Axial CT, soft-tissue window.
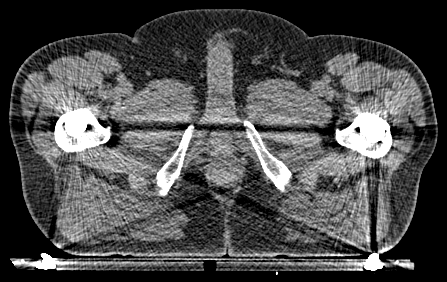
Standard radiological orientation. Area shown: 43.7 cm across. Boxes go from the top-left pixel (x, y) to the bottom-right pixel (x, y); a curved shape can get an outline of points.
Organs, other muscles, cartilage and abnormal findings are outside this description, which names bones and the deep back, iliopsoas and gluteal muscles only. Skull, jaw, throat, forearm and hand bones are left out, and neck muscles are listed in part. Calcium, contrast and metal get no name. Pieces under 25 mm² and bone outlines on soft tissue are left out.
Pelvic level.
| Structure | Location |
|---|---|
| left ischiopubic ramus and ischium | outline (245, 120) (254, 126) (267, 152) (289, 171) (283, 189) (276, 187) (264, 172) (245, 133) |
| right ischiopubic ramus and ischium | outline (191, 125) (192, 133) (177, 178) (162, 195) (156, 176) (175, 155) (185, 130) |
| left femur | (336, 111) to (391, 158) |
| right femur | (54, 108) to (108, 152) |
| left gluteus maximus | (284, 179) to (383, 236) |
| right gluteus maximus | (62, 171) to (183, 238) |